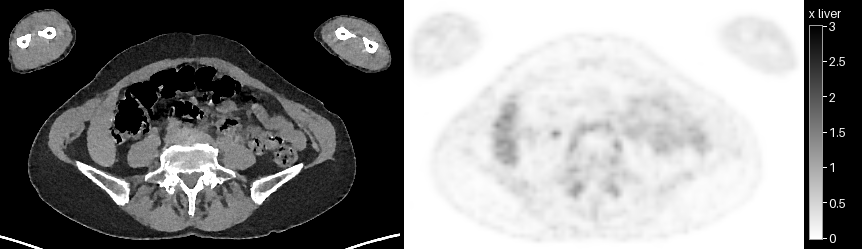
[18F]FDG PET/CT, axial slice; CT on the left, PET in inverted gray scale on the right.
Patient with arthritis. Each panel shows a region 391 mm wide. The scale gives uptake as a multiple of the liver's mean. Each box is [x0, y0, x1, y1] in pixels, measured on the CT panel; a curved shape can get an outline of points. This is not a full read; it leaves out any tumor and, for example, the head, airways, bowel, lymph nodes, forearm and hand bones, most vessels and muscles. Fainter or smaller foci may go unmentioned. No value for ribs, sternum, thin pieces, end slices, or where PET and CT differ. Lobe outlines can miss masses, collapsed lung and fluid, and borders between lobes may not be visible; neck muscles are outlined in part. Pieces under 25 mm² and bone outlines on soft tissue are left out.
Lower abdomen, at the iliac crests.
Liver, [87, 97, 115, 167], mean uptake on this slice 1.0 times the whole liver's mean. Left common iliac artery at [199, 123, 208, 131]. The right iliac artery is at [169, 123, 177, 129]. Left iliac vein at [182, 127, 197, 132]. Right iliac vein at [166, 130, 174, 138]. The left deep back muscles are at [199, 190, 249, 228], mean uptake 0.2 times the liver's. Right deep back muscles [130, 189, 186, 228]: mean uptake 0.2 times the liver's. The left psoas is at [218, 136, 252, 168], mean uptake 0.2 times the liver's. Right psoas, [129, 133, 158, 166], mean uptake 0.2 times the liver's. The left ilium is at outline 302,161 305,164 299,173 283,182 259,205 250,199 254,181 278,174, mean uptake 0.4 times the liver's. Right ilium, outline 74,160 124,181 129,188 129,202 123,207 117,205 106,190 76,167, mean uptake 0.4 times the liver's. The vertebra is at [145, 143, 235, 216], mean uptake 0.5 times the liver's.